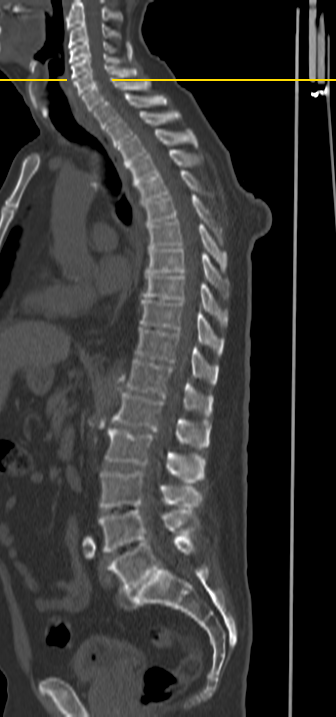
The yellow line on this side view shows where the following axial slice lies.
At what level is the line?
The slice is at C6.
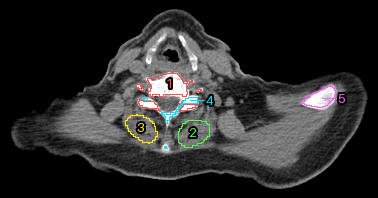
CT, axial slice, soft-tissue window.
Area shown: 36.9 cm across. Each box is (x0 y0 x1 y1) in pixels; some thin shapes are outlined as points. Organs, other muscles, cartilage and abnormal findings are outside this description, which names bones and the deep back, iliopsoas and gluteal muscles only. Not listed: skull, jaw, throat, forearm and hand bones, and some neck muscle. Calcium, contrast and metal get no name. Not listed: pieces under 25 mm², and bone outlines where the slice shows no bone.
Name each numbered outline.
1: C6 vertebra
2: left deep back muscles (part)
3: right deep back muscles (part)
4: C7 vertebra
5: left clavicle